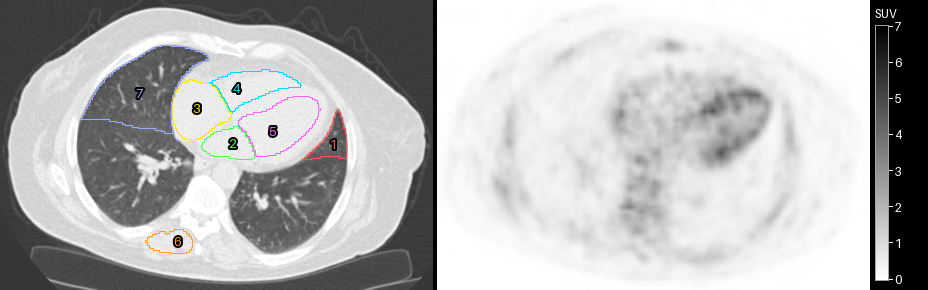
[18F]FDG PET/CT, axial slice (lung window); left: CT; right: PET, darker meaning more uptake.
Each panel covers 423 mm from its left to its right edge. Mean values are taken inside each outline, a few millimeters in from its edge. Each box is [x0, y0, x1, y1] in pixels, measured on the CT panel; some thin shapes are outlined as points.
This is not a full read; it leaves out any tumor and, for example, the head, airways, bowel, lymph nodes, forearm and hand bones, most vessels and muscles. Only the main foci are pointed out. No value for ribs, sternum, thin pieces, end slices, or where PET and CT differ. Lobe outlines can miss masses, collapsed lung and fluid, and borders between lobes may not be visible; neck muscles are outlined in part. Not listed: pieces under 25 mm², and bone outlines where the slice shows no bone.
Chest.
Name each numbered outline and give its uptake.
1: upper lobe of the left lung, mean SUV 0.3
2: left atrium, mean SUV 1.5
3: right atrium, mean SUV 1.6
4: right ventricle, mean SUV 1.2
5: left ventricle, mean SUV 2.2
6: right paraspinal muscles, mean SUV 0.8
7: middle lobe of the right lung, mean SUV 0.4
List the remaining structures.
Lower lobe of the left lung: [229, 157, 346, 253]; mean SUV 0.5
Lower lobe of the right lung: [76, 120, 194, 227]; mean SUV 0.6
Heart muscle: outline 301,86 320,92 326,100 328,115 325,124 294,158 277,165 261,164 256,157 280,154 306,135 318,119 321,110 318,100 309,95 287,96 265,110 246,113 237,121 233,112 244,103 270,92; mean SUV 2.5
Aorta: [213, 162, 238, 188]; mean SUV 1.3
Left paraspinal muscles: [206, 236, 243, 262]; mean SUV 1.0
Right scapula: [51, 165, 68, 192]
Sternum: [215, 40, 243, 55]
Vertebrae (parts of three levels): [193, 177, 221, 198] and [186, 196, 220, 213] and [182, 216, 195, 222] and [181, 219, 218, 239] and [209, 220, 218, 225] and [196, 243, 200, 253]
Right ribs: [98, 49, 134, 81] and [67, 122, 77, 165] and outline 76,183 83,186 97,206 97,213 101,221 85,207 76,190 and [174, 204, 184, 215] and [119, 226, 152, 236]
Left ribs: [347, 125, 355, 167] and outline 347,189 349,195 342,213 334,224 326,230 326,223 333,208 339,197 and [220, 211, 231, 232] and [255, 248, 308, 264]